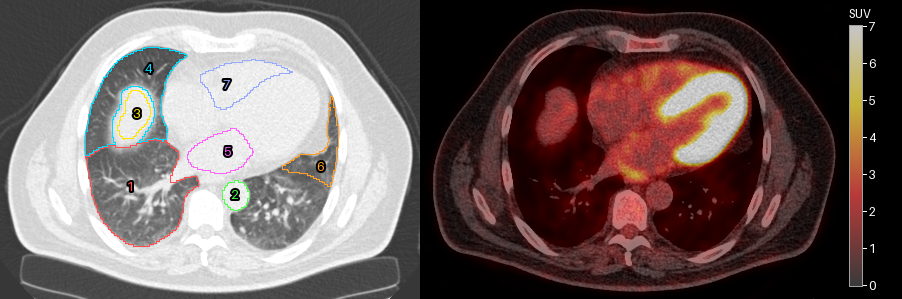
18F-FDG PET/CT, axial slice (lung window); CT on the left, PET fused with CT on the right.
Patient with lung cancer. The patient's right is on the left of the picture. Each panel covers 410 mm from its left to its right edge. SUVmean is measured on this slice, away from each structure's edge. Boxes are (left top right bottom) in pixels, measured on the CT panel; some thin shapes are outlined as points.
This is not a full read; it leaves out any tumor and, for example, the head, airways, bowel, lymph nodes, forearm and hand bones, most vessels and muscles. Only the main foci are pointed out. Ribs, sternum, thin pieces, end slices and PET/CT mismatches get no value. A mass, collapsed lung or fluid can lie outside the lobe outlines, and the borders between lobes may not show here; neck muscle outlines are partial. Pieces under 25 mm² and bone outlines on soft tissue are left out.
Level of the lung bases and upper abdomen.
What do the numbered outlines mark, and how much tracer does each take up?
1: lower lobe of the right lung, mean SUV 0.8
2: aorta, mean SUV 1.6
3: liver
4: middle lobe of the right lung, mean SUV 0.6
5: left atrium, mean SUV 2.1
6: upper lobe of the left lung, mean SUV 0.6
7: right ventricle, mean SUV 2.7
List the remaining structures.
Lower lobe of the left lung: (230 167 330 250); mean SUV 0.9
Heart muscle: outline 290,73 300,74 313,83 320,97 318,115 309,132 289,153 273,159 257,158 254,153 278,147 301,126 313,102 310,90 301,82 282,82 252,109 230,108 265,80; above the display maximum of SUV 7
Right atrium: (162 77 215 139); mean SUV 1.9
Left ventricle: (225 82 312 152); mean SUV 4.8
Left paraspinal muscles: (210 248 250 270); mean SUV 0.7
Right paraspinal muscles: (164 247 198 267); mean SUV 1.0
Left scapula: (338 195 355 226)
Right scapula: (49 190 70 223)
Sternum: (202 35 243 51)
Vertebrae (parts of two levels): (190 192 223 230) and (185 234 226 249) and (202 252 206 264); mean SUV 2.1
Right ribs: outline 134,41 136,46 114,61 96,84 97,76 107,60 119,48 130,45 and (77 107 87 136) and (79 162 89 193) and outline 91,219 99,222 125,250 133,255 120,253 113,249 99,235
Left ribs: (321 67 341 112) and (339 131 346 161) and (321 188 338 224) and outline 305,242 309,242 309,244 300,253 286,261 274,263 264,259